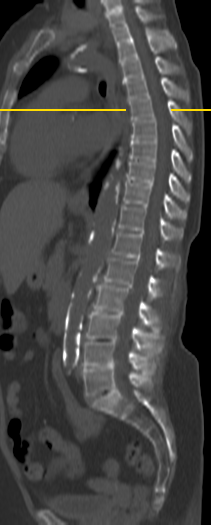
Sagittal CT along the spine; the yellow line, broken over the vertebra, marks the level of the next picture.
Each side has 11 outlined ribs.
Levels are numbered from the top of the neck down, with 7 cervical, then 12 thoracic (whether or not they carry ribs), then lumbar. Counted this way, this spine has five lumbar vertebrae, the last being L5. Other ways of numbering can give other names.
The slice is at T6.
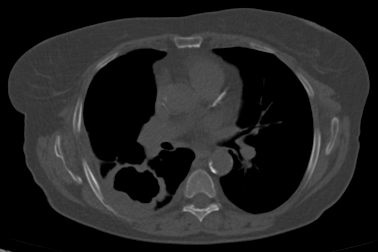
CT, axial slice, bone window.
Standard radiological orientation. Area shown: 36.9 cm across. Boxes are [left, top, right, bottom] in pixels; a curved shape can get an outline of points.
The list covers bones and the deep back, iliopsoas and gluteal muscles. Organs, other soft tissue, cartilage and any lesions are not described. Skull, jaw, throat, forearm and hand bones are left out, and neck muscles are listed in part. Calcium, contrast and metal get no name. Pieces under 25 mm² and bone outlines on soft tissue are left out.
[{"structure": "T6 vertebra", "location": "[185, 170, 215, 196] and [183, 204, 218, 220]"}, {"structure": "left 4th rib", "location": "[251, 44, 273, 52]"}, {"structure": "left 5th rib", "location": "[297, 74, 313, 96]"}, {"structure": "left 6th rib", "location": "[303, 131, 319, 187]"}, {"structure": "right 4th rib", "location": "[96, 53, 116, 69]"}, {"structure": "right 5th rib", "location": "[73, 100, 81, 133]"}, {"structure": "right 6th rib", "location": "[83, 160, 118, 215]"}, {"structure": "sternum", "location": "[173, 36, 202, 47]"}, {"structure": "left scapula", "location": "[326, 118, 338, 153]"}, {"structure": "right scapula", "location": "[54, 137, 80, 182]"}, {"structure": "left deep back muscles", "location": "[205, 214, 238, 230]"}, {"structure": "right deep back muscles", "location": "[163, 214, 196, 230]"}]